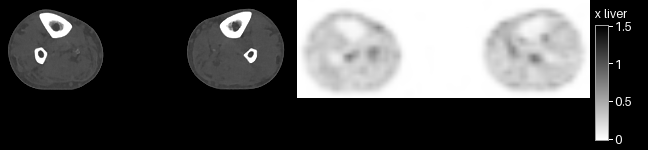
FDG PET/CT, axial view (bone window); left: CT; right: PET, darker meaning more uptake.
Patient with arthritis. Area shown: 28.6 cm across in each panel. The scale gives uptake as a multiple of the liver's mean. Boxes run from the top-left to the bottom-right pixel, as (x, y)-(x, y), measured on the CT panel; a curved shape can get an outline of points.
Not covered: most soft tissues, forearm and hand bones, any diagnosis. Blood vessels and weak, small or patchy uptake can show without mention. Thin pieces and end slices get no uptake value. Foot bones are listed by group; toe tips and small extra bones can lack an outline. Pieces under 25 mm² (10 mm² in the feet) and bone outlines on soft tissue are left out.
The slice passes through the lower legs.
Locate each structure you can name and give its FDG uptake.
[{"structure": "left fibula", "location": "(244, 47)-(257, 63)"}, {"structure": "right fibula", "location": "(34, 47)-(47, 63)"}, {"structure": "left tibia", "location": "(220, 10)-(251, 38)", "uptake": "mean uptake 0.1 times the liver's"}, {"structure": "right tibia", "location": "(39, 12)-(71, 38)", "uptake": "mean uptake 0.1 times the liver's"}]